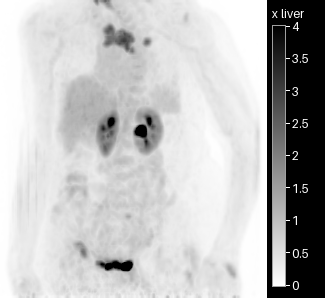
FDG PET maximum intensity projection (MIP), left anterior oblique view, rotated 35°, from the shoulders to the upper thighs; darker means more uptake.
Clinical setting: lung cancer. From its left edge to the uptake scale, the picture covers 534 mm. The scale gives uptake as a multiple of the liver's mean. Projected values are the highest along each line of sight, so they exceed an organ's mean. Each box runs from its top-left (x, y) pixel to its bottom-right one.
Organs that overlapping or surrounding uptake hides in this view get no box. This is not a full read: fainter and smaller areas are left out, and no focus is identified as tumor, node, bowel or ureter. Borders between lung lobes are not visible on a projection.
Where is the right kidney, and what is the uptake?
At (94, 110) to (120, 158); peak over 4 x liver, where the scale ends.
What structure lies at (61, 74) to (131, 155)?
Liver, projected value about 1.1 x the liver's mean.
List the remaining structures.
Spleen: (142, 88) to (180, 115); projected value about 0.8 x the liver's mean
Urinary bladder: (94, 257) to (136, 273); peak over 4 x liver, where the scale ends
Left kidney: (129, 107) to (164, 155); peak over 4 x liver, where the scale ends
Increased uptake in the chest, right of the midline covers (102, 27) to (134, 52) (peak uptake 3.1 times the liver's mean). A focus of increased uptake lies in the lower neck, near the midline, at (92, 0) to (112, 8); peak uptake 2.4 times the liver's mean. A focus of increased uptake lies over the spine, at (143, 37) to (150, 45); peak uptake 2.4 times the liver's mean. At the edge of a vertebra, degenerative change or muscle can take up FDG; infection, inflammation or a tumor can look the same.